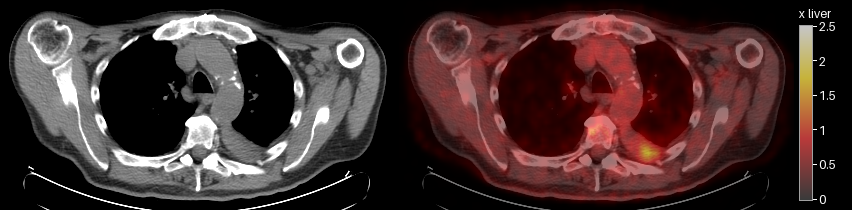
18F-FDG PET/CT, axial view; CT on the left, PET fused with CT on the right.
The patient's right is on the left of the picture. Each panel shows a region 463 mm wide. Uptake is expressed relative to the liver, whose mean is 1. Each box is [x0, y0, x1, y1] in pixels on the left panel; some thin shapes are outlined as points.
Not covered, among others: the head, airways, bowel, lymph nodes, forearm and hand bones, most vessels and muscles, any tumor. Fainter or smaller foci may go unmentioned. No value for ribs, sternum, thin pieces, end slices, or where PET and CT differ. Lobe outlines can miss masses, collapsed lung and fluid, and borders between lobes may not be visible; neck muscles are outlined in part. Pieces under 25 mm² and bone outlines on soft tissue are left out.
Chest.
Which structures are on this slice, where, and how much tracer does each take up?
| Structure | Location | Uptake |
|---|---|---|
| right lower lobe | [117, 120, 185, 153] | mean uptake 0.3 times the liver's |
| left upper lobe | [235, 42, 292, 133] | mean uptake 0.3 times the liver's |
| right upper lobe | [100, 37, 192, 138] | mean uptake 0.2 times the liver's |
| aorta | [196, 41, 243, 125] | mean uptake 0.7 times the liver's |
| left deep back muscles | [203, 171, 228, 185] | mean uptake 0.4 times the liver's |
| right deep back muscles | [166, 168, 193, 185] | mean uptake 0.4 times the liver's |
| left humerus | [336, 37, 363, 67] | mean uptake 0.3 times the liver's |
| right humerus | [28, 18, 71, 65] | mean uptake 0.3 times the liver's |
| left scapula | outline 323,105 328,106 327,119 318,122 315,126 309,145 300,160 285,170 284,167 291,164 308,143 317,112 | - |
| right scapula | outline 68,58 71,59 81,128 94,154 106,163 105,167 91,154 79,126 76,108 72,103 65,102 52,74 53,66 | mean uptake 0.5 times the liver's |
| sternum | [179, 15, 231, 35] | - |
| vertebrae (parts of three levels) | [192, 116, 214, 127] and [186, 121, 214, 148] and [181, 155, 191, 160] and [203, 156, 212, 163] and [204, 159, 214, 166] and [182, 160, 191, 164] and [164, 163, 182, 171] and [213, 165, 230, 175] and [196, 170, 199, 189] | mean uptake 0.8 times the liver's |
| right ribs | [153, 27, 163, 38] and [121, 37, 137, 49] and [96, 61, 107, 74] and [92, 87, 98, 103] and [96, 115, 106, 134] and [114, 146, 184, 167] | - |
| left ribs | [248, 30, 255, 40] and [278, 50, 289, 64] and [294, 82, 302, 97] and [291, 111, 300, 126] and [215, 136, 218, 143] and [267, 142, 285, 160] and outline 218,156 224,161 250,166 261,171 234,173 218,159 | - |
Focal uptake in the chest, left of the midline, at [243, 147, 256, 157]: peak uptake 1.8 times the liver's mean.